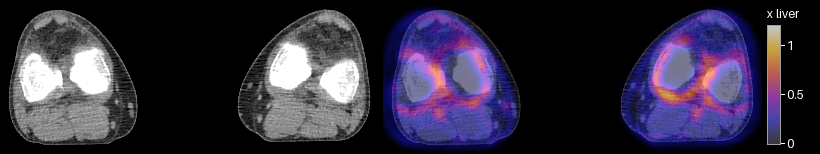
[18F]FDG PET/CT, axial view; left: CT; right: fused PET/CT.
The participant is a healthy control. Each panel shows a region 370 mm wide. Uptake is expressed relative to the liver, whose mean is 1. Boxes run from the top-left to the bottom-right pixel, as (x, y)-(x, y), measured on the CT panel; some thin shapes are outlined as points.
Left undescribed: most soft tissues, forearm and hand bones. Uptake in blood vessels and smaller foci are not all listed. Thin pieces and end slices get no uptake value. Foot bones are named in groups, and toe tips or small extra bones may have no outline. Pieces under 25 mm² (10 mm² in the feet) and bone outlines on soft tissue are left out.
At or near the knees.
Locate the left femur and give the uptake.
At (269, 41)-(311, 91) and (319, 58)-(358, 103); mean uptake 0.2 times the liver's.
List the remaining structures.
Right femur: (70, 45)-(110, 96) and (21, 52)-(62, 102); mean uptake 0.2 times the liver's
There is a focus of increased uptake in the left knee region, next to the left femur (peak uptake 1.0 times the liver's mean), at (276, 89)-(294, 99). Blood vessels and other physiologic uptake can look like this, as can disease.